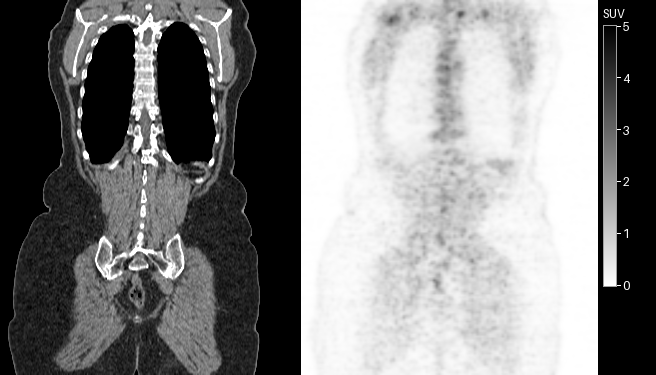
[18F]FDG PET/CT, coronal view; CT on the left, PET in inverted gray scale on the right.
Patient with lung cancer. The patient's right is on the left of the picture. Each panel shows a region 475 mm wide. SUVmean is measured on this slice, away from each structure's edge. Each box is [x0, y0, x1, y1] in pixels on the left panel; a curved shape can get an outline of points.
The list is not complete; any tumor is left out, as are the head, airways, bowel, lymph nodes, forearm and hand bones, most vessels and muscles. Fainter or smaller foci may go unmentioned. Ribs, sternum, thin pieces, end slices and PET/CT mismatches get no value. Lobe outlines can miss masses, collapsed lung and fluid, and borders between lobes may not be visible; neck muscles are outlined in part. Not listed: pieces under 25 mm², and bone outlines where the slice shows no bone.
The plane lies in the back part of the trunk.
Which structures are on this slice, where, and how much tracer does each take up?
[{"structure": "left lower lobe", "location": "[157, 49, 214, 162]", "uptake": "SUVmean about 0.3"}, {"structure": "right lower lobe", "location": "[82, 54, 133, 162]", "uptake": "SUVmean about 0.3"}, {"structure": "left upper lobe", "location": "[159, 22, 205, 68]", "uptake": "SUVmean about 0.4"}, {"structure": "right upper lobe", "location": "[91, 26, 133, 63]", "uptake": "SUVmean about 0.4"}, {"structure": "left deep back muscles", "location": "[145, 161, 186, 248] and [152, 2, 169, 20]", "uptake": "SUVmean about 1.1"}, {"structure": "right deep back muscles", "location": "[98, 154, 140, 252] and [129, 4, 146, 21]", "uptake": "SUVmean about 1.0"}, {"structure": "left gluteus maximus", "location": "[159, 247, 213, 372]", "uptake": "SUVmean about 0.8"}, {"structure": "right gluteus maximus", "location": "[62, 242, 121, 366]", "uptake": "SUVmean about 0.7"}, {"structure": "left ilium", "location": "[166, 234, 183, 276]", "uptake": "SUVmean about 1.0"}, {"structure": "right ilium", "location": "[95, 236, 111, 276]", "uptake": "SUVmean about 0.9"}, {"structure": "sacrum", "location": "outline 138,240 142,242 140,246 143,249 160,251 162,258 169,262 168,276 162,275 157,264 142,250 136,250 121,262 120,269 122,273 120,275 107,278 109,275 108,266 112,263 114,257 121,253 128,255 and [129, 259, 147, 269]", "uptake": "SUVmean about 0.9"}, {"structure": "left scapula", "location": "outline 227,9 230,9 230,14 228,15 227,18 226,18 225,20 223,21 221,21 219,25 217,26 217,35 219,37 219,46 220,47 220,57 221,58 221,63 220,64 221,66 221,78 220,80 218,80 218,75 220,72 220,69 219,68 219,62 220,61 220,56 219,55 219,52 218,51 218,43 217,42 217,34 215,31 215,28 214,26 212,25 212,24 210,23 209,21 206,21 205,20 200,20 199,18 196,18 195,15 200,15 202,19 207,19 208,21 211,21 212,22 217,22 218,21 220,21 221,19 223,18"}, {"structure": "right scapula", "location": "outline 76,9 78,9 81,18 85,22 95,22 102,17 104,18 97,23 90,23 87,26 80,48 76,54 75,72 73,74 74,58 84,33 82,22 76,18"}, {"structure": "vertebrae (parts of 16 levels)", "location": "[145, 4, 150, 8] and [146, 13, 152, 21] and [132, 15, 139, 23] and [138, 19, 165, 31] and [138, 30, 142, 40] and [151, 32, 156, 46] and [135, 43, 153, 57] and [135, 58, 152, 68] and [135, 69, 154, 81] and [134, 82, 154, 95] and [135, 96, 155, 108] and [135, 111, 140, 119] and [149, 111, 154, 119] and [149, 124, 156, 143] and [132, 126, 142, 147] and [151, 142, 158, 153] and [131, 146, 137, 153] and [141, 152, 153, 162] and [153, 161, 156, 166] and [143, 172, 145, 185] and [141, 189, 145, 201] and [141, 206, 144, 215] and [138, 232, 142, 239]", "uptake": "SUVmean about 1.7"}, {"structure": "right ribs", "location": "[114, 15, 128, 20] and [98, 26, 106, 33] and [133, 28, 137, 35] and [91, 39, 97, 46] and [135, 41, 136, 46] and [85, 52, 90, 63] and [82, 69, 86, 80] and [81, 86, 83, 96] and [77, 107, 81, 117] and [131, 107, 134, 113] and [127, 126, 131, 132] and [77, 129, 81, 138] and [84, 150, 88, 158]"}, {"structure": "left ribs", "location": "[165, 21, 169, 25] and [188, 24, 198, 31] and [157, 32, 161, 38] and [199, 37, 205, 44] and [154, 43, 156, 50] and [204, 49, 208, 57] and [207, 64, 211, 72] and [209, 79, 213, 87] and [210, 94, 214, 104] and [156, 107, 158, 113] and [213, 112, 215, 121] and [157, 126, 161, 132] and [215, 135, 217, 141] and [162, 150, 170, 162] and [208, 157, 213, 166] and [195, 176, 201, 181]"}]